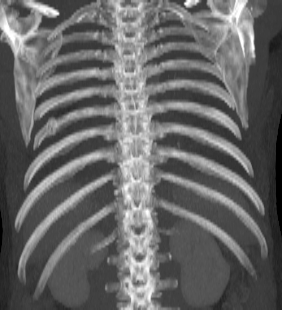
CT, coronal projection of the back half of the rib cage (maximum intensity).
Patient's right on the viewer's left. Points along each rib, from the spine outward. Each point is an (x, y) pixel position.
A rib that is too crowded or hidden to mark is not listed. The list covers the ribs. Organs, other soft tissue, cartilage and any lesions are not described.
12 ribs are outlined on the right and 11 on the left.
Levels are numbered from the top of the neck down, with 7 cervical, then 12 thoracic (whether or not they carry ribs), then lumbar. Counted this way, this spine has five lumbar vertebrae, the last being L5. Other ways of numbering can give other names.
Right rib 1: (99, 8) (78, 12)
Right rib 2: (99, 20) (58, 27)
Right rib 3: (100, 37) (79, 36)
Right rib 4: (100, 55) (80, 55) (59, 59)
Right rib 5: (101, 73) (80, 75) (59, 79)
Right rib 6: (102, 90) (81, 94) (61, 100)
Right rib 7: (104, 110) (83, 112) (63, 121)
Right rib 8: (105, 131) (85, 133) (64, 145)
Right rib 9: (106, 153) (85, 160) (64, 172)
Right rib 10: (106, 178) (85, 191) (65, 206)
Right rib 11: (107, 210) (87, 224) (67, 243)
Right rib 12: (109, 239) (88, 250)
Left rib 1: (157, 8) (178, 8)
Left rib 2: (158, 19) (178, 17)
Left rib 3: (158, 34) (179, 30)
Left rib 4: (159, 50) (179, 45)
Left rib 5: (159, 68) (180, 64) (201, 65)
Left rib 6: (160, 86) (180, 83) (202, 86)
Left rib 7: (162, 106) (182, 105) (204, 111)
Left rib 8: (164, 128) (184, 129) (206, 137)
Left rib 9: (164, 153) (185, 156) (206, 166)
Left rib 10: (164, 175) (185, 182) (206, 193)
Left rib 11: (165, 205) (186, 214) (208, 226)